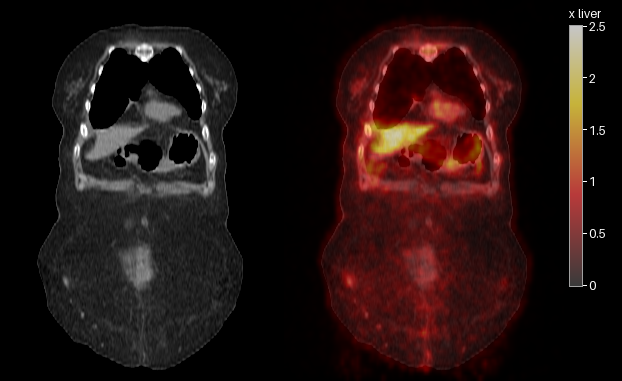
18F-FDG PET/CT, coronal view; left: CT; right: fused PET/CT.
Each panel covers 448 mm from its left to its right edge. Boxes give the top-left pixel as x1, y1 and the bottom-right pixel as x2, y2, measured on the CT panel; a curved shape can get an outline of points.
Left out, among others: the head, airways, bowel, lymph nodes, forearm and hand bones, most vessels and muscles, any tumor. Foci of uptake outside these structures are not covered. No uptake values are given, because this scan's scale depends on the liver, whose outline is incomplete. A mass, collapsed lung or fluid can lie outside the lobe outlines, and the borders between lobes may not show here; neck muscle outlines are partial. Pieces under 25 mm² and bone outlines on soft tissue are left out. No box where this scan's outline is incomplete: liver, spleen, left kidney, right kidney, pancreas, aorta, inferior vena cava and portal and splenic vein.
The plane lies in the front part of the trunk.
Middle lobe of the right lung: x1=89 y1=87 x2=137 y2=127. The upper lobe of the left lung is at x1=149 y1=50 x2=200 y2=118. Upper lobe of the right lung: x1=97 y1=50 x2=148 y2=90. Stomach with its contents at x1=167 y1=131 x2=199 y2=165. The right ventricle is at x1=145 y1=94 x2=177 y2=121. Sternum: x1=136 y1=44 x2=152 y2=61. The right ribs are at x1=109 y1=47 x2=111 y2=52 and x1=99 y1=66 x2=102 y2=74 and x1=92 y1=84 x2=94 y2=93 and x1=86 y1=103 x2=89 y2=111 and x1=81 y1=125 x2=86 y2=136 and x1=75 y1=144 x2=79 y2=155. The left ribs are at x1=177 y1=47 x2=181 y2=55 and x1=189 y1=69 x2=193 y2=74 and x1=196 y1=84 x2=200 y2=93 and x1=202 y1=103 x2=205 y2=111 and x1=202 y1=128 x2=207 y2=140 and x1=210 y1=153 x2=214 y2=158.